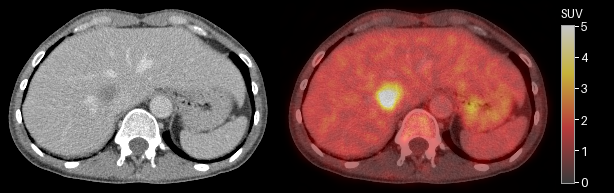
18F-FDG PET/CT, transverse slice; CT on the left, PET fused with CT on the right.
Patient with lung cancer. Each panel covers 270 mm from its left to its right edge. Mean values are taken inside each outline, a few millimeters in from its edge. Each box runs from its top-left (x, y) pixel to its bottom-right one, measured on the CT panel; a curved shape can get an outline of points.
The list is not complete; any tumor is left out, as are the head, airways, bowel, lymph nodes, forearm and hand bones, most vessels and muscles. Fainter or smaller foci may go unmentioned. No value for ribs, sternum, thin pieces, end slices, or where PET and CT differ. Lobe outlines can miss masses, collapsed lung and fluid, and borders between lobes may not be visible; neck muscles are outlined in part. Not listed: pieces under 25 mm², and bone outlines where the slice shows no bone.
Abdominal level.
| Structure | Location | Uptake |
|---|---|---|
| liver | (24, 28) to (241, 155) | SUVmean 1.7 |
| left lower lobe | (231, 54) to (251, 90) and (163, 133) to (170, 145) | - |
| spleen | (180, 116) to (247, 158) | SUVmean 1.5, similar to the liver |
| stomach | (178, 86) to (231, 130) | SUVmean 2.3, above the liver |
| aorta | (149, 96) to (171, 118) | SUVmean 1.4, below the liver |
| inferior vena cava | (109, 93) to (130, 113) | - |
| left deep back muscles | (143, 157) to (191, 179) | SUVmean 0.6 |
| right deep back muscles | (86, 154) to (133, 178) | SUVmean 0.7 |
| vertebra | (115, 110) to (160, 167) | SUVmean 2.0 |
| right ribs | (32, 52) to (43, 65) and (20, 79) to (27, 89) and (17, 110) to (20, 121) and (32, 144) to (42, 155) and (65, 162) to (77, 167) | - |
| left ribs | (240, 54) to (250, 65) and (252, 83) to (256, 93) and (254, 112) to (257, 123) and (230, 149) to (241, 160) and (195, 164) to (207, 170) | - |
There is increased uptake at (98, 88) to (117, 107) (peak above SUV 5, the top of the scale).